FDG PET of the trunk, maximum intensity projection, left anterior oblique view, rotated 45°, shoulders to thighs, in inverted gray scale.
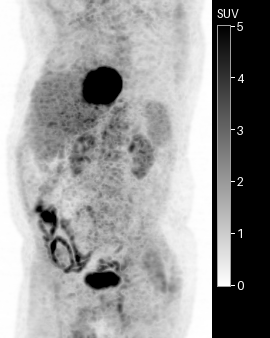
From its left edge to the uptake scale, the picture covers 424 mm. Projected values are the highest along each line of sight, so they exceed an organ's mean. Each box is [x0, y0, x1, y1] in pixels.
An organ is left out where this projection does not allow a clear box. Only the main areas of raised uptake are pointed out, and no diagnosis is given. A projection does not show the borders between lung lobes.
From top to bottom:
Heart: [60, 61, 121, 110]; peak above the display maximum of SUV 5
Liver: [27, 70, 116, 171]; around SUV 2.4 as projected
Spleen: [140, 100, 171, 162]; around SUV 1.9 as projected
Right kidney: [65, 125, 99, 182]; SUV up to 4.2 here
Left kidney: [123, 131, 155, 182]; SUV up to 4.3 here
Bladder: [81, 268, 122, 291]; peak above the display maximum of SUV 5
Further areas of uptake project over the abdomen or pelvis at [35, 205, 57, 234], [49, 238, 57, 255] and [74, 250, 82, 266]; highest among them: peak above the display maximum of SUV 5.